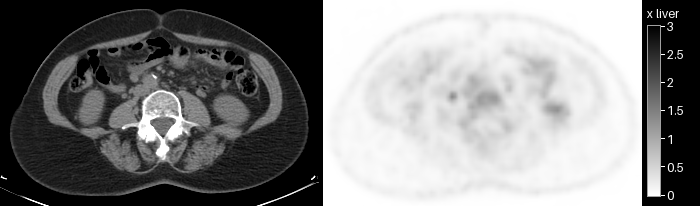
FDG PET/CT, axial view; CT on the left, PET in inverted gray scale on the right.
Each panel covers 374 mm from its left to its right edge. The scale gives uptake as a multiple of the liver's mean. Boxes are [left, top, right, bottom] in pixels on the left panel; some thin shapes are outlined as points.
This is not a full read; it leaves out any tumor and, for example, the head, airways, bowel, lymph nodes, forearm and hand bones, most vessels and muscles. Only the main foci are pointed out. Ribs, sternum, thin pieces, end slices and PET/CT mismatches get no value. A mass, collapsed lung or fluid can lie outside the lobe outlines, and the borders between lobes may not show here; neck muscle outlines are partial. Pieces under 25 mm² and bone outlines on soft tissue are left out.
Abdomen.
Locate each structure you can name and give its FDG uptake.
Anatomy and uptake:
Left kidney: [213, 95, 248, 123]
Right kidney: [79, 90, 103, 123]
Aorta: [143, 73, 158, 87]
Inferior vena cava: [135, 85, 149, 95]
Left deep back muscles: [170, 135, 220, 170]; mean uptake 0.3 times the liver's
Right deep back muscles: [102, 137, 155, 171]; mean uptake 0.2 times the liver's
Left psoas: [181, 93, 208, 124]; mean uptake 0.3 times the liver's
Right psoas: [109, 99, 137, 127]; mean uptake 0.4 times the liver's
Vertebrae (parts of two levels): outline 156,91 173,94 178,100 182,118 200,126 190,127 188,133 173,131 167,134 176,122 175,118 158,116 150,119 149,124 164,139 163,148 160,139 151,131 139,139 136,126 122,128 142,119 143,101 and [169, 132, 176, 139] and [146, 133, 154, 140] and [156, 147, 167, 157]; mean uptake 0.8 times the liver's